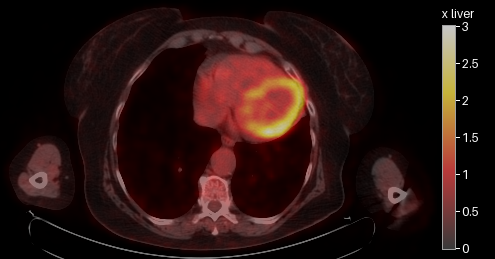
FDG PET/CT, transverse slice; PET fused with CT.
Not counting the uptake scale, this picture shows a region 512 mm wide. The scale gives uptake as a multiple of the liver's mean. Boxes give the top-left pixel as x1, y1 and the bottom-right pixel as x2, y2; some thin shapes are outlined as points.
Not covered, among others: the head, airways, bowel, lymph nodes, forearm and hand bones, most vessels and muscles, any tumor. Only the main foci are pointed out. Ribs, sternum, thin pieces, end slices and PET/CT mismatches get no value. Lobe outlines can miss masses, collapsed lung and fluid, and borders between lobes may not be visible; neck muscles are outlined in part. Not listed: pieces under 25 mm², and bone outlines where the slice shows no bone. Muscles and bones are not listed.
Thoracic level.
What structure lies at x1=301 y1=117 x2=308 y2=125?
Left upper lobe.
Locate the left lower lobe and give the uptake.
At x1=232 y1=125 x2=310 y2=216; mean uptake 0.2 times the liver's.
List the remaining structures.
Inferior vena cava: x1=195 y1=111 x2=221 y2=126
Aorta: x1=210 y1=148 x2=235 y2=175; mean uptake 0.7 times the liver's
Right atrium: x1=194 y1=67 x2=232 y2=124; mean uptake 0.8 times the liver's
Right middle lobe: x1=129 y1=45 x2=203 y2=101; mean uptake 0.1 times the liver's
Right ventricle: x1=215 y1=56 x2=283 y2=100; mean uptake 0.9 times the liver's
Myocardium: outline 275,77 284,77 298,88 300,104 296,117 290,127 276,138 250,139 244,130 272,131 292,111 294,91 290,86 278,83 268,86 247,100 236,116 237,98 254,84; mean uptake 1.6 times the liver's
Right lower lobe: x1=118 y1=94 x2=219 y2=217; mean uptake 0.2 times the liver's
Left ventricle: x1=238 y1=84 x2=294 y2=131; mean uptake 1.2 times the liver's